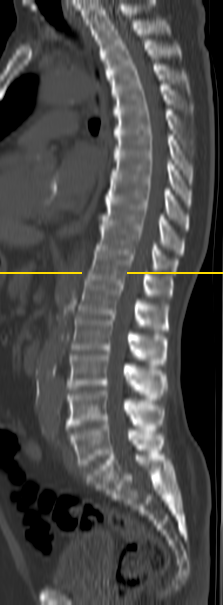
Sagittal CT along the spine; the yellow line, broken over the vertebra, marks the level of the next picture.
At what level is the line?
The line crosses the T12 vertebral body.
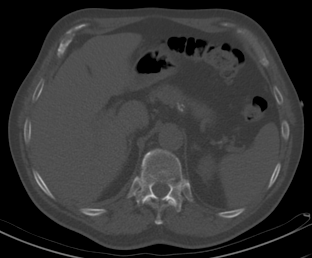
Transverse CT slice, bone window.
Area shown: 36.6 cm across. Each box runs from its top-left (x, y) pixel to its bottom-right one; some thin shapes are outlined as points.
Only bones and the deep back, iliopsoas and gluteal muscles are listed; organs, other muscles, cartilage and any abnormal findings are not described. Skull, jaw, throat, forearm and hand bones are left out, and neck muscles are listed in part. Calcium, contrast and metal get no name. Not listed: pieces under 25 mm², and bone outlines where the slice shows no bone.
[{"structure": "part of T11", "location": "(155, 216) to (161, 224)"}, {"structure": "T12 vertebra", "location": "(136, 149) to (183, 211)"}, {"structure": "left 8th rib", "location": "(274, 86) to (283, 103)"}, {"structure": "left 9th rib", "location": "(282, 121) to (288, 138)"}, {"structure": "left 10th rib", "location": "(269, 163) to (280, 187)"}, {"structure": "left 11th rib", "location": "(219, 208) to (244, 217)"}, {"structure": "left 12th rib", "location": "(183, 182) to (190, 198)"}, {"structure": "right 8th rib", "location": "(32, 79) to (43, 100)"}, {"structure": "right 9th rib", "location": "(24, 119) to (29, 142)"}, {"structure": "right 10th rib", "location": "(33, 170) to (52, 198)"}, {"structure": "right 11th rib", "location": "(80, 208) to (105, 215)"}, {"structure": "right 12th rib", "location": "(129, 178) to (139, 195)"}, {"structure": "left deep back muscles", "location": "(165, 208) to (219, 234)"}, {"structure": "right deep back muscles", "location": "(97, 203) to (151, 232)"}]